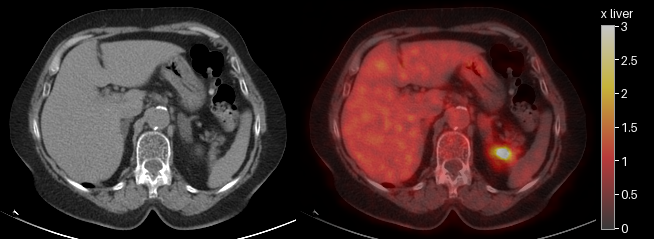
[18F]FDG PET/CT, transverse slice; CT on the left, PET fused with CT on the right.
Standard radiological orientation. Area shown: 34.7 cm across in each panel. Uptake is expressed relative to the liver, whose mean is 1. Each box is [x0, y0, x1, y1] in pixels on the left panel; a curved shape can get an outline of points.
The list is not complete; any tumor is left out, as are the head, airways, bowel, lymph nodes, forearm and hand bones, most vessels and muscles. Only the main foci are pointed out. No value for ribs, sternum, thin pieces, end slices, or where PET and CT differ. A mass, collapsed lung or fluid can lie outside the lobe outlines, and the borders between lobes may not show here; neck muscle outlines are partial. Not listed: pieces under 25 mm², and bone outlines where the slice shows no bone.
The slice passes through the abdomen.
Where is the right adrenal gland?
At [121, 118, 131, 138].
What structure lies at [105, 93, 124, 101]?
Portal and splenic vein.
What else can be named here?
Spleen: [208, 111, 252, 188]
Aorta: [146, 107, 168, 128]; mean uptake 0.9 times the liver's
Liver: [41, 40, 182, 181]; mean uptake on this slice 1.0 times the whole liver's mean
Left deep back muscles: [160, 184, 208, 212]; mean uptake 0.4 times the liver's
Vertebrae (parts of two levels): [134, 132, 170, 184] and [141, 175, 165, 197]; mean uptake 0.8 times the liver's
Right deep back muscles: [99, 184, 145, 210]; mean uptake 0.4 times the liver's
Left adrenal gland: [177, 114, 190, 140]
Stomach: [162, 56, 204, 111]; mean uptake 0.7 times the liver's
Right ribs: [34, 121, 38, 137] and [67, 179, 85, 190] and [113, 183, 123, 189]
Left ribs: [255, 117, 259, 134] and [219, 179, 237, 191] and [186, 186, 197, 192]
Inferior vena cava: [121, 104, 142, 117]
Further areas of uptake in the abdomen or pelvis: [195, 147, 210, 159]; peak above 3 times the liver's mean, the top of the scale.